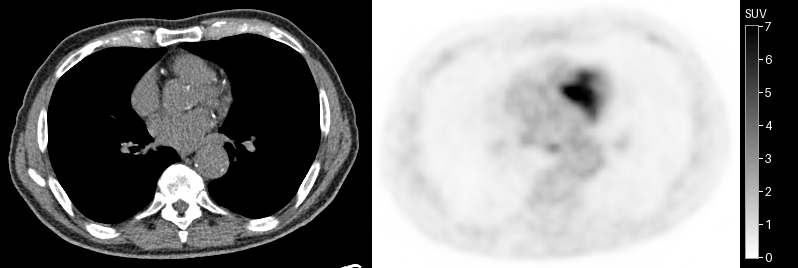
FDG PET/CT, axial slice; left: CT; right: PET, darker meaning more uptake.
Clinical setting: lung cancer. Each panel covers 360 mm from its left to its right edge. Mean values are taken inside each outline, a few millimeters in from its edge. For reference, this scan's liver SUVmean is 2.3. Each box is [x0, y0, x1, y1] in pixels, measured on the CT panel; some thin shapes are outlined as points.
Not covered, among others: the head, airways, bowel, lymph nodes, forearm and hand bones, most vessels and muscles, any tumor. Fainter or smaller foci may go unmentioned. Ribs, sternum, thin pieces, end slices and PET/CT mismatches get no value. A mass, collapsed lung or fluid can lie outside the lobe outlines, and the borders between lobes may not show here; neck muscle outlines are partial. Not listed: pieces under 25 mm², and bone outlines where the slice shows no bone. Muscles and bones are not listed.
Chest.
The left lower lobe is at [208, 95, 318, 218], SUVmean about 0.4, well below the liver. The right lower lobe is at [50, 131, 178, 222], SUVmean about 0.4, well below the liver. Right middle lobe [47, 48, 163, 150]: SUVmean about 0.5, well below the liver. The left upper lobe is at [182, 34, 317, 128], SUVmean about 0.5, well below the liver. Myocardium [195, 80, 231, 108]: peak over SUV 7, where the scale ends. The left atrium is at [152, 108, 212, 147], SUVmean about 1.8, below the liver. Right atrium, [128, 71, 160, 117], SUVmean about 1.6, below the liver. Right ventricle [170, 54, 214, 85]: SUVmean about 2.0, similar to the liver. The aorta is at [195, 145, 229, 179] and [162, 85, 192, 111], SUVmean about 1.9, below the liver.